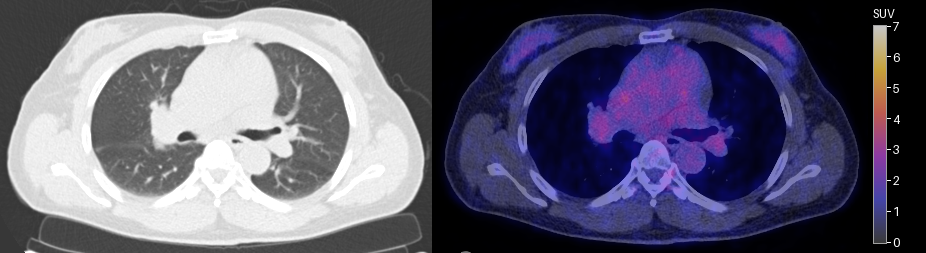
18F-FDG PET/CT, axial slice (lung window); CT on the left, PET fused with CT on the right.
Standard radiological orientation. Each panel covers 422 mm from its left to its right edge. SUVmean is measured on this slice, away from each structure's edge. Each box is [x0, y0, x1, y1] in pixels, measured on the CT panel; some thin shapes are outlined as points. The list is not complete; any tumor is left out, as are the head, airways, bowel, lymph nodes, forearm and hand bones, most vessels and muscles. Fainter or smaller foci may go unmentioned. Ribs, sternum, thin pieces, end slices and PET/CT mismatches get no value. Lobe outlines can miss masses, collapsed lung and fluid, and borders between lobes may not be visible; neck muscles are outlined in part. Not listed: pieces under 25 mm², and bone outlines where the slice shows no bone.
The slice passes through the chest.
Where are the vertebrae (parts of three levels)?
At [203, 140, 234, 162] and [203, 173, 212, 181] and [224, 174, 234, 181] and [203, 179, 232, 196] and [187, 187, 197, 196] and [238, 188, 249, 198] and [215, 199, 219, 206].
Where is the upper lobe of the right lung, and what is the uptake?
At [90, 46, 203, 153]; mean SUV 0.6.
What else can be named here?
Left ribs: [303, 50, 331, 72] and [344, 96, 354, 125] and [330, 153, 351, 189] and outline 238,165 258,190 288,209 275,209 253,199 234,174
Right scapula: outline 58,163 66,166 95,196 105,199 109,204 105,205 92,198 70,175 55,174 52,166
Left scapula: outline 372,165 382,166 383,171 377,176 359,181 344,194 334,199 330,198
Pulmonary artery: outline 243,56 262,60 265,84 260,98 233,105 212,121 175,132 164,130 164,119 169,114 188,110 201,100 225,90 232,78 233,65 and [278, 140, 288, 153]; mean SUV 2.2
Upper lobe of the left lung: [253, 42, 348, 169]; mean SUV 0.6
Right ribs: [87, 70, 111, 105] and [83, 125, 91, 153] and outline 196,164 202,167 202,172 183,197 167,204 156,204 180,186 193,173 and [95, 171, 122, 201]
Aorta: [189, 59, 226, 90] and [240, 143, 269, 173]; mean SUV 2.0
Right paraspinal muscles: [176, 190, 212, 222]; mean SUV 1.0
Sternum: [202, 29, 233, 43]
Lower lobe of the right lung: [96, 142, 205, 196]; mean SUV 0.8
Lower lobe of the left lung: [250, 153, 336, 199]; mean SUV 0.8
Left paraspinal muscles: [223, 191, 262, 221]; mean SUV 0.9